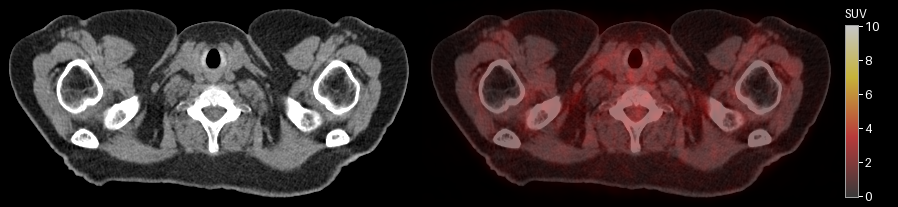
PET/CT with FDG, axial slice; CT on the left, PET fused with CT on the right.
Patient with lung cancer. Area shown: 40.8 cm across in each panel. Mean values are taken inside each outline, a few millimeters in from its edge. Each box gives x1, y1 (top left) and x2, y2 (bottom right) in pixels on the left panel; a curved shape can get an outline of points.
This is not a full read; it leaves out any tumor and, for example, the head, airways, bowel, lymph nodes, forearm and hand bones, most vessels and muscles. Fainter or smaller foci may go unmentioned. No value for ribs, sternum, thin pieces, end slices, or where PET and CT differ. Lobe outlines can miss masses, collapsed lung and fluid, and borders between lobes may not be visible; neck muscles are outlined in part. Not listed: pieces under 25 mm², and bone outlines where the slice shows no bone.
Lower neck.
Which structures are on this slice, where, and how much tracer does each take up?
[{"structure": "right thyroid lobe", "location": "x1=194 y1=54 x2=198 y2=62"}, {"structure": "left deep back muscles (part)", "location": "x1=221 y1=123 x2=247 y2=149", "uptake": "SUVmean 1.2"}, {"structure": "right deep back muscles (part)", "location": "x1=175 y1=120 x2=204 y2=148", "uptake": "SUVmean 1.3"}, {"structure": "right clavicle", "location": "x1=103 y1=97 x2=138 y2=128", "uptake": "SUVmean 1.4"}, {"structure": "left humerus", "location": "x1=313 y1=60 x2=359 y2=114", "uptake": "SUVmean 0.7"}, {"structure": "right humerus", "location": "x1=57 y1=59 x2=102 y2=112", "uptake": "SUVmean 0.6"}, {"structure": "left scapula", "location": "x1=326 y1=129 x2=348 y2=146", "uptake": "SUVmean 0.8"}, {"structure": "right scapula", "location": "x1=72 y1=128 x2=97 y2=147", "uptake": "SUVmean 0.8"}, {"structure": "cervical vertebra", "location": "outline 208,90 227,93 234,106 245,104 250,107 250,111 240,111 234,119 222,124 216,135 216,151 209,149 209,135 201,121 191,116 187,109 177,108 183,101 193,106 195,98", "uptake": "SUVmean 1.7"}]